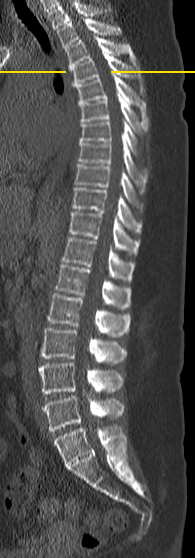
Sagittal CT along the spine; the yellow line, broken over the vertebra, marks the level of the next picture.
The line runs through the body of T4.
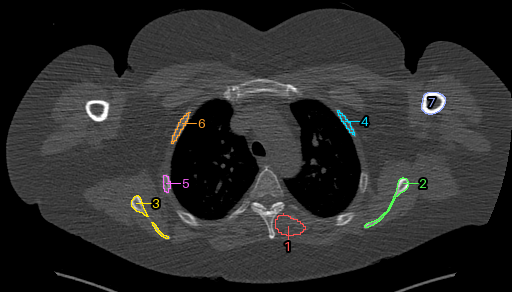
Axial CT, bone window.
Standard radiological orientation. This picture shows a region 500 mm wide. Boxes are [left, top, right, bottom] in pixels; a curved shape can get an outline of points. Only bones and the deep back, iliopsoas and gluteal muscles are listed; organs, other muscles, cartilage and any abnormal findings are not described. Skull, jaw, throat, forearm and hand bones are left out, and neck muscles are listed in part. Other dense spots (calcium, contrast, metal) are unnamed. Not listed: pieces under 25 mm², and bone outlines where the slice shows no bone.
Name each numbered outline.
1: left paraspinal muscles
2: left scapula
3: right scapula
4: left rib 2
5: right rib 3
6: right rib 2
7: left humerus
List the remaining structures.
T4: [251, 167, 282, 197] and [252, 205, 282, 236]
Part of T5: [252, 203, 262, 207] and [272, 202, 282, 207]
Left rib 3: [360, 173, 367, 192]
Left rib 4: [335, 213, 353, 225]
Right rib 4: [177, 210, 200, 225]
Right rib 5: [227, 200, 249, 221]
Sternum: [232, 78, 290, 98]
Right humerus: [85, 99, 109, 121]
Right paraspinal muscles: [234, 215, 265, 235]